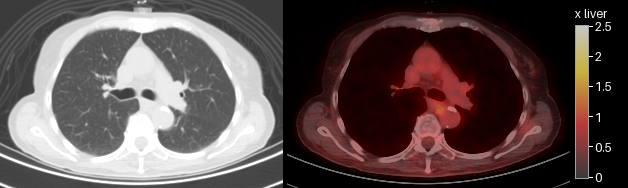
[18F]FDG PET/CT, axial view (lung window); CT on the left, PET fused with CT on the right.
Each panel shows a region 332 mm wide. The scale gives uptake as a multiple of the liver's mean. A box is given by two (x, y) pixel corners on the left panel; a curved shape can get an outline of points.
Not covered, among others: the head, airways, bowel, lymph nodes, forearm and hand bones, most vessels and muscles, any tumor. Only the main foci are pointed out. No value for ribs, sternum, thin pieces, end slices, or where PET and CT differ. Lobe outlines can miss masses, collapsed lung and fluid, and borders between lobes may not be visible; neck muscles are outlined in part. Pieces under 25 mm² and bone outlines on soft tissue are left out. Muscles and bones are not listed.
The slice passes through the chest.
Left lower lobe, (157, 107)-(224, 152), mean uptake 0.2 times the liver's. The right lower lobe is at (56, 98)-(138, 155), mean uptake 0.2 times the liver's. The left upper lobe is at (142, 28)-(234, 128), mean uptake 0.2 times the liver's. Right upper lobe (52, 28)-(139, 115): mean uptake 0.2 times the liver's. Aorta, (126, 47)-(154, 73) and (152, 107)-(173, 128), mean uptake 0.7 times the liver's. Pulmonary artery (154, 68)-(179, 104): mean uptake 0.7 times the liver's.